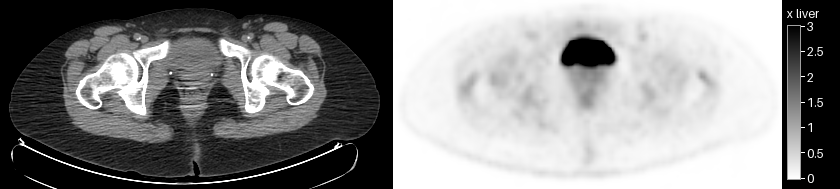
18F-FDG PET/CT, transverse slice; left: CT; right: PET, darker meaning more uptake.
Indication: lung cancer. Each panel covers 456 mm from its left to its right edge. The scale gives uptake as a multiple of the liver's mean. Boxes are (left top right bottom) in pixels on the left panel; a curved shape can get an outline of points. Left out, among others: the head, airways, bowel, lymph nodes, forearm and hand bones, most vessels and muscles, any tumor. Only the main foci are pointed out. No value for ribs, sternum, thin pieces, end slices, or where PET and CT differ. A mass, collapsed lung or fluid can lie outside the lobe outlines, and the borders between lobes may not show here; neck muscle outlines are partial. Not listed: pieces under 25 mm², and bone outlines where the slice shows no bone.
Pelvic level.
| Structure | Location | Uptake |
|---|---|---|
| urinary bladder | (166 38 221 67) | peak above 3 times the liver's mean, the top of the scale |
| left femoral artery | (247 33 253 39) | - |
| right femoral artery | (134 34 140 40) | - |
| left femoral vein | (241 35 247 41) | - |
| right femoral vein | (141 36 148 43) | - |
| left gluteus maximus | (216 104 315 138) | mean uptake 0.3 times the liver's |
| right gluteus maximus | (70 106 170 141) | mean uptake 0.3 times the liver's |
| left iliopsoas | (260 35 291 62) | mean uptake 0.3 times the liver's |
| right iliopsoas | (108 35 131 49) | mean uptake 0.3 times the liver's |
| left acetabulum, superior pubic ramus and ischium | outline 220,40 248,51 250,56 245,68 246,76 249,79 254,78 268,90 258,111 251,113 245,109 241,62 235,56 224,54 | mean uptake 0.7 times the liver's |
| right acetabulum, superior pubic ramus and ischium | outline 165,42 168,43 168,48 164,57 152,61 147,68 145,114 136,113 128,108 119,95 122,88 138,82 142,77 143,68 134,52 | mean uptake 0.7 times the liver's |
| left femur | (251 54 313 104) | mean uptake 0.5 times the liver's |
| right femur | (76 53 138 108) | mean uptake 0.6 times the liver's |